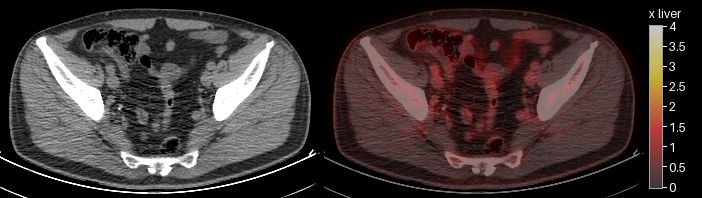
FDG PET/CT, transverse slice; CT on the left, PET fused with CT on the right.
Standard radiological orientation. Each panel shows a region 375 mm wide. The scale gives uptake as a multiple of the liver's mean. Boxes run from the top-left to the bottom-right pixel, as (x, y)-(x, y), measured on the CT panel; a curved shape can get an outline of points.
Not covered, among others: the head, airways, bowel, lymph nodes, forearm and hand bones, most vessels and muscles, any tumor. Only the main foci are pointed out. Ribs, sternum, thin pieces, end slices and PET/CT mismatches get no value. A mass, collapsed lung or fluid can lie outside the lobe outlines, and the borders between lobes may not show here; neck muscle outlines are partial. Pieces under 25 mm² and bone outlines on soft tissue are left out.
The slice passes through the pelvis.
Outlined structures:
Left external iliac artery: (207, 62)-(212, 69)
Right external iliac artery: (106, 65)-(114, 75)
Left external iliac vein: (200, 71)-(210, 85)
Right external iliac vein: (107, 75)-(118, 88)
Left gluteus maximus: (197, 117)-(288, 171); mean uptake 0.2 times the liver's
Right gluteus maximus: (30, 117)-(124, 173); mean uptake 0.3 times the liver's
Left gluteus medius: outline (287, 59) (293, 62) (296, 70) (295, 91) (288, 109) (263, 122) (229, 128) (277, 83); mean uptake 0.3 times the liver's
Right gluteus medius: outline (25, 63) (31, 66) (38, 80) (51, 95) (87, 126) (87, 130) (29, 115) (21, 84) (21, 68); mean uptake 0.3 times the liver's
Left gluteus minimus: outline (274, 50) (281, 51) (285, 57) (274, 81) (254, 101) (244, 105) (245, 98) (262, 79) (268, 57); mean uptake 0.3 times the liver's
Right gluteus minimus: outline (34, 52) (38, 52) (51, 75) (80, 112) (63, 103) (35, 72) (32, 62); mean uptake 0.4 times the liver's
Left iliopsoas: (211, 39)-(265, 85); mean uptake 0.3 times the liver's
Right iliopsoas: (55, 46)-(102, 86); mean uptake 0.3 times the liver's
Left ilium: outline (270, 42) (272, 45) (253, 89) (226, 117) (216, 119) (213, 104) (217, 91) (239, 78); mean uptake 0.4 times the liver's
Right ilium: outline (41, 37) (74, 76) (98, 91) (102, 103) (102, 112) (98, 119) (87, 115) (57, 81) (36, 43); mean uptake 0.5 times the liver's
Sacrum: (121, 151)-(197, 175); mean uptake 0.5 times the liver's